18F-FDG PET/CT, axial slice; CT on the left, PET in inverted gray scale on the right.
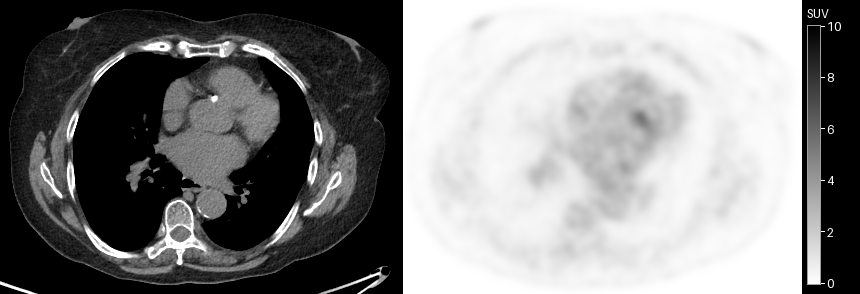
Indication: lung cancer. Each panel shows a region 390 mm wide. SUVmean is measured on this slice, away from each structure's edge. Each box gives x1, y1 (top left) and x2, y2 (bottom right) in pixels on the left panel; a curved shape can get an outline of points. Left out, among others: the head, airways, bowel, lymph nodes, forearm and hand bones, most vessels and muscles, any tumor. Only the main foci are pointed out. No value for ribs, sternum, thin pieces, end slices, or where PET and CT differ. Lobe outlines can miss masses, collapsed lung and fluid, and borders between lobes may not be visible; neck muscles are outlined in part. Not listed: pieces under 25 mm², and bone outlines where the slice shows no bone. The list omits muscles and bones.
Thoracic level.
The lower lobe of the left lung is at x1=203 y1=163 x2=307 y2=249, mean SUV 0.5. Lower lobe of the right lung x1=74 y1=146 x2=180 y2=249: mean SUV 0.6. Middle lobe of the right lung, x1=74 y1=53 x2=207 y2=157, mean SUV 0.6. Upper lobe of the left lung, outline 261,58 287,73 299,87 313,124 313,142 307,168 294,162 283,162 247,178 237,177 232,173 251,163 283,122 280,93 261,65, mean SUV 0.5. Upper lobe of the right lung: x1=124 y1=53 x2=143 y2=58. Heart muscle x1=234 y1=93 x2=280 y2=142: mean SUV 2.9. Left atrium, x1=173 y1=132 x2=241 y2=178, mean SUV 2.6. The right atrium is at x1=162 y1=82 x2=189 y2=125, mean SUV 2.3. The right ventricle is at x1=199 y1=67 x2=257 y2=108, mean SUV 2.4. The aorta is at x1=195 y1=189 x2=227 y2=218 and x1=189 y1=99 x2=220 y2=129, mean SUV 2.4.